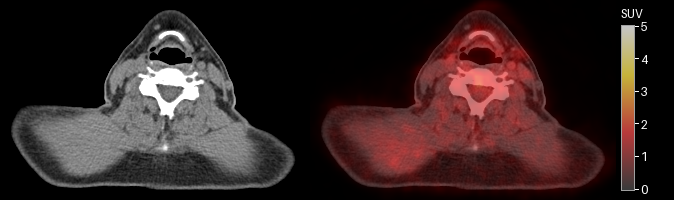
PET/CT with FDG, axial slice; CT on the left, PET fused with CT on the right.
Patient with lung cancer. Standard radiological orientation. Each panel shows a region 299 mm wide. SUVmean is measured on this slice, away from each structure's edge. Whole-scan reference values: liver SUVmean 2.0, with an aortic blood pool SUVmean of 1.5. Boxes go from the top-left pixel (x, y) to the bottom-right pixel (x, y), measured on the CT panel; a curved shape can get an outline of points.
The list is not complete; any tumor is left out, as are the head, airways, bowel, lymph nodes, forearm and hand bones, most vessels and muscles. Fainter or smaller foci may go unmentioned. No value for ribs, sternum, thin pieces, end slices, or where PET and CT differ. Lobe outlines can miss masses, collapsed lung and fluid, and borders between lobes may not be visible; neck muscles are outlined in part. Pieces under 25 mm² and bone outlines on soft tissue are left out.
Level of the middle cervical spine.
| Structure | Location | Uptake |
|---|---|---|
| right deep back muscles (part) | (142, 131) to (147, 138) | - |
| cervical vertebra | outline (149, 68) (153, 71) (178, 70) (186, 76) (196, 73) (184, 80) (188, 84) (194, 80) (203, 81) (193, 86) (198, 95) (182, 98) (171, 108) (171, 117) (162, 113) (163, 105) (157, 98) (141, 90) (144, 80) (139, 75) (155, 75) | SUVmean 1.8 |